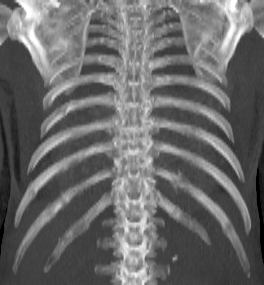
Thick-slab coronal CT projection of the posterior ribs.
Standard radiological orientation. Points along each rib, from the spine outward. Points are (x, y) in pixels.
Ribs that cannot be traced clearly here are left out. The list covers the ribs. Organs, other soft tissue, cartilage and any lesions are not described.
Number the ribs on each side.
Left 2nd rib: (160, 7)
Left 3rd rib: (162, 17)
Right 4th rib: (106, 29)
Left 4th rib: (164, 29)
Right 5th rib: (107, 41) (87, 42)
Left 5th rib: (165, 42) (184, 43)
Right 6th rib: (105, 59) (85, 60)
Left 6th rib: (163, 60) (184, 59)
Right 7th rib: (104, 78) (83, 80)
Left 7th rib: (162, 78) (183, 79) (204, 88)
Right 8th rib: (104, 99) (83, 103) (62, 112)
Left 8th rib: (162, 100) (183, 103) (204, 110)
Right 9th rib: (103, 123) (82, 130) (61, 138)
Left 9th rib: (162, 122) (182, 128) (203, 136)
Right 10th rib: (103, 146) (82, 154) (62, 165)
Left 10th rib: (161, 145) (182, 154) (203, 164)
Right 11th rib: (104, 173) (83, 185) (63, 198)
Left 11th rib: (162, 172) (183, 182) (205, 200)
Right 12th rib: (105, 200) (84, 222) (63, 242)
Left 12th rib: (163, 202) (184, 218) (205, 235)